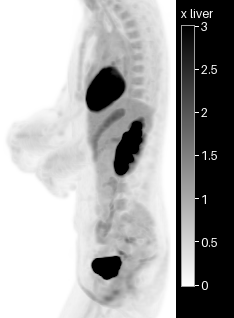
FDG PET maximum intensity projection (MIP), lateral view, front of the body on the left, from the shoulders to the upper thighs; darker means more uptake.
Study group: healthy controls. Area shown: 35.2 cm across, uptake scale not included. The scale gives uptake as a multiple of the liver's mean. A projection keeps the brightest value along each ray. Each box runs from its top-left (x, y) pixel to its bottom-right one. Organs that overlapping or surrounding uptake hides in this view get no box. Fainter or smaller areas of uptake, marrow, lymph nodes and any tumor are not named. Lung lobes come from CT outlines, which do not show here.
Visible uptake, head to foot:
Heart: (81, 59) to (127, 113); peak above 3 times the liver's mean, the top of the scale
Urinary bladder: (89, 255) to (122, 280); peak above 3 times the liver's mean, the top of the scale
Kidney region: (114, 114) to (146, 176); peak above 3 times the liver's mean, the top of the scale